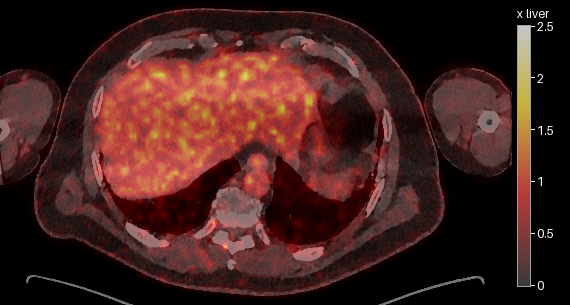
18F-FDG PET/CT, axial view; fused image.
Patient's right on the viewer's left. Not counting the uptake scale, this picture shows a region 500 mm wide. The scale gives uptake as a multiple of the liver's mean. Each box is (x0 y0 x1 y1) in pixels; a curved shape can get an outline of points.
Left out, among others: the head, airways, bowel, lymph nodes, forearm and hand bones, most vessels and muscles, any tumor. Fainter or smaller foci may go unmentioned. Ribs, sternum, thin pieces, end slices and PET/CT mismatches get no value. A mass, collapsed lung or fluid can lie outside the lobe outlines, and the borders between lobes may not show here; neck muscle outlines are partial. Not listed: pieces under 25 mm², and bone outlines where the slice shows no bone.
Level of the lung bases and upper abdomen.
Liver (98 51 320 199): mean uptake on this slice 1.0 times the whole liver's mean. Lower lobe of the left lung, (265 160 374 244), about 0.3 x liver. The lower lobe of the right lung is at outline 232,159 238,163 238,170 218,186 206,218 182,233 138,227 113,201 112,194 133,203 166,199 185,191 207,171, about 0.3 x liver. Upper lobe of the left lung at (379 133 383 144). Spleen, (307 169 355 198), about 0.6 x liver. Stomach with its contents: (305 106 331 165). Aorta (244 171 269 194): about 0.8 x liver. IVC (212 145 234 162): about 0.7 x liver. Left paraspinal muscles, (238 249 291 274), about 0.3 x liver. The right paraspinal muscles are at (167 243 225 268), about 0.4 x liver. Left humerus (479 109 499 132): about 0.1 x liver. Right humerus at (0 119 8 141). Vertebrae (parts of two levels) at (215 188 248 205) and (222 220 252 227) and (216 229 228 237) and (242 234 251 239) and (213 235 252 253). Right ribs at (126 43 150 68) and (92 87 102 117) and (92 154 102 186) and (187 218 215 238) and outline 124,221 155,238 168,241 168,245 149,246 141,242 124,227. The left ribs are at (341 54 360 79) and (383 110 391 142) and (366 181 382 217) and (254 223 271 243) and (292 246 324 260).